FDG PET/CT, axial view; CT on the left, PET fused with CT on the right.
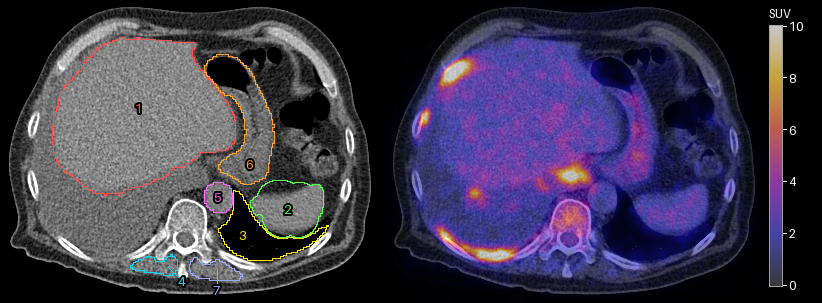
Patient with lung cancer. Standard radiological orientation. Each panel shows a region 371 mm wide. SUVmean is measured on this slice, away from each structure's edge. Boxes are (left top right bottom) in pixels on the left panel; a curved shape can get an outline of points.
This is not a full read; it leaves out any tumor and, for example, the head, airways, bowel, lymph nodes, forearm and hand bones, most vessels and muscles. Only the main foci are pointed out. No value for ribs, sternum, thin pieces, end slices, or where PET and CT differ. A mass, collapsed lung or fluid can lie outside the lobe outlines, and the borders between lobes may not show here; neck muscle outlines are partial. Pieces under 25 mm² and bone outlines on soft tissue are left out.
Level of the lung bases and upper abdomen.
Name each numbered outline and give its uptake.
1: liver, mean SUV 2.6 away from the foci
2: spleen, mean SUV 2.2
3: lower lobe of the left lung, mean SUV 0.9
4: right paraspinal muscles, mean SUV 1.6
5: aorta, mean SUV 1.9
6: stomach with its contents, mean SUV 2.5; within 1 cm of its outline or inside it: SUV up to 5.0 here
7: left paraspinal muscles, mean SUV 1.1
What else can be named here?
Vertebrae (parts of two levels): (154 199 210 263) and (179 264 186 277); mean SUV 4.5
Right ribs: (29 111 38 135) and (27 170 37 196) and (127 231 163 258) and (58 236 89 258)
Left ribs: (324 80 336 93) and (346 128 352 152) and (341 179 349 201) and (309 231 331 253) and (207 233 211 241) and (219 251 262 269)
A focus of increased uptake lies at the edge of the liver, at (54 56 94 94); peak above the display maximum of SUV 10. Increased uptake in the lower chest or upper abdomen, right of the midline covers (51 226 134 262) (peak above the display maximum of SUV 10). Focal uptake in the lower chest or upper abdomen, right of the midline, next to a right rib, at (34 108 46 128): peak above the display maximum of SUV 10. A focus of increased uptake lies in the liver, at (129 177 134 182); SUV up to 4.5 here.
There is increased uptake at (164 153 209 192), (83 185 101 205) and (151 176 164 191) (highest among them: peak above the display maximum of SUV 10).